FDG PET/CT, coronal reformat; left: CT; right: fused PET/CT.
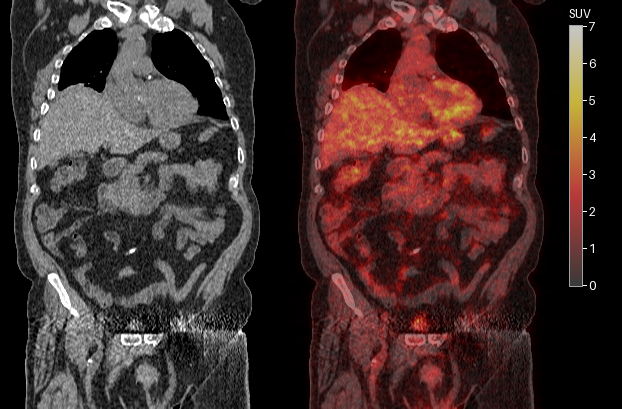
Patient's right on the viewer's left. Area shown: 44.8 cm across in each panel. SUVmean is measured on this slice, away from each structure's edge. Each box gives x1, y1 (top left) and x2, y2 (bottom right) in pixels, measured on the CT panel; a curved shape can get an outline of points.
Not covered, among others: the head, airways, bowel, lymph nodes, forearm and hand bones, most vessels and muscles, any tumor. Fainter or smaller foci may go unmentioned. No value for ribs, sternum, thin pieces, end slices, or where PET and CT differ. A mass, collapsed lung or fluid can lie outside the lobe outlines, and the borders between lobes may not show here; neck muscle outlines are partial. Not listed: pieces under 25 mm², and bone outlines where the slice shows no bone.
The plane lies in the middle of the trunk.
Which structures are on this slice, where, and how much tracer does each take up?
[{"structure": "urinary bladder", "location": "x1=129 y1=321 x2=141 y2=329"}, {"structure": "gallbladder", "location": "x1=70 y1=152 x2=82 y2=155"}, {"structure": "liver", "location": "x1=35 y1=86 x2=163 y2=168", "uptake": "SUVmean about 2.9"}, {"structure": "right middle lobe", "location": "x1=58 y1=68 x2=104 y2=91", "uptake": "SUVmean about 0.9"}, {"structure": "left upper lobe", "location": "x1=152 y1=30 x2=226 y2=117", "uptake": "SUVmean about 0.5"}, {"structure": "right upper lobe", "location": "x1=62 y1=28 x2=116 y2=76", "uptake": "SUVmean about 0.5"}, {"structure": "pancreas", "location": "outline 144,152 160,152 161,154 167,154 167,158 160,162 158,160 156,162 147,160 145,164 135,165 134,170 138,186 137,198 129,205 120,207 117,205 114,191 112,190 114,184 124,167 133,163 134,159", "uptake": "SUVmean about 2.0"}, {"structure": "stomach", "location": "x1=159 y1=131 x2=179 y2=149", "uptake": "SUVmean about 2.4; in or next to it: peak SUV 5.5 in this picture"}, {"structure": "myocardium", "location": "outline 153,79 172,79 183,84 189,90 196,101 196,110 188,123 179,127 156,127 147,121 141,103 153,118 161,122 178,120 187,112 190,106 188,99 175,85 160,83 153,87 147,87 145,85 147,81 152,81", "uptake": "SUVmean about 2.3"}, {"structure": "right atrium", "location": "x1=103 y1=83 x2=140 y2=119", "uptake": "SUVmean about 2.5"}, {"structure": "left ventricle", "location": "x1=139 y1=84 x2=189 y2=121", "uptake": "SUVmean about 3.1"}, {"structure": "aorta", "location": "x1=114 y1=36 x2=145 y2=93", "uptake": "SUVmean about 2.0"}, {"structure": "right external iliac artery", "location": "x1=97 y1=311 x2=102 y2=318"}, {"structure": "right common iliac artery", "location": "x1=125 y1=250 x2=133 y2=254"}, {"structure": "right external iliac or femoral vein", "location": "x1=98 y1=319 x2=104 y2=339"}, {"structure": "right femoral vein", "location": "x1=97 y1=343 x2=100 y2=355"}, {"structure": "portal and splenic vein", "location": "x1=135 y1=165 x2=144 y2=172 and x1=103 y1=143 x2=109 y2=147"}, {"structure": "pulmonary artery", "location": "x1=133 y1=56 x2=151 y2=74", "uptake": "SUVmean about 2.1"}, {"structure": "right gluteus minimus", "location": "x1=51 y1=287 x2=64 y2=322", "uptake": "SUVmean about 1.1"}, {"structure": "right iliopsoas", "location": "x1=65 y1=287 x2=96 y2=365", "uptake": "SUVmean about 1.1"}, {"structure": "left pubic bone near the pubic tubercle", "location": "x1=144 y1=334 x2=160 y2=346", "uptake": "SUVmean about 1.5"}, {"structure": "right ilium", "location": "outline 50,272 55,272 66,291 69,303 76,316 73,316 68,308 63,305 56,287 48,279", "uptake": "SUVmean about 1.5"}, {"structure": "right pubic bone", "location": "x1=120 y1=334 x2=140 y2=346", "uptake": "SUVmean about 2.0"}, {"structure": "left clavicle", "location": "x1=145 y1=6 x2=157 y2=20", "uptake": "SUVmean about 1.5"}, {"structure": "right clavicle", "location": "x1=107 y1=0 x2=130 y2=22", "uptake": "SUVmean about 1.0"}, {"structure": "sternum", "location": "x1=140 y1=11 x2=152 y2=27"}, {"structure": "right ribs", "location": "x1=97 y1=17 x2=106 y2=29 and x1=78 y1=34 x2=85 y2=40 and x1=63 y1=47 x2=71 y2=52 and x1=56 y1=60 x2=61 y2=67 and x1=51 y1=75 x2=57 y2=82 and x1=48 y1=88 x2=52 y2=98 and x1=41 y1=103 x2=47 y2=113 and x1=34 y1=129 x2=38 y2=140 and x1=31 y1=158 x2=34 y2=168 and x1=31 y1=184 x2=38 y2=192"}, {"structure": "left ribs", "location": "x1=164 y1=17 x2=173 y2=27 and x1=185 y1=32 x2=193 y2=38 and x1=196 y1=43 x2=203 y2=52 and x1=204 y1=56 x2=212 y2=67 and x1=215 y1=77 x2=221 y2=87 and x1=223 y1=98 x2=228 y2=106 and x1=231 y1=118 x2=237 y2=128 and x1=238 y1=148 x2=242 y2=160 and x1=229 y1=174 x2=237 y2=187"}]